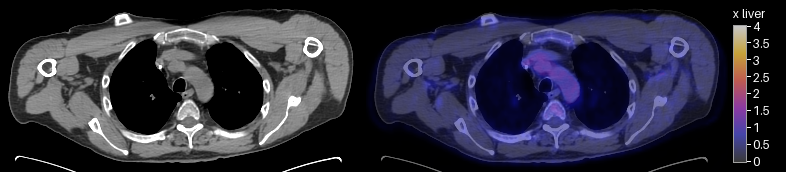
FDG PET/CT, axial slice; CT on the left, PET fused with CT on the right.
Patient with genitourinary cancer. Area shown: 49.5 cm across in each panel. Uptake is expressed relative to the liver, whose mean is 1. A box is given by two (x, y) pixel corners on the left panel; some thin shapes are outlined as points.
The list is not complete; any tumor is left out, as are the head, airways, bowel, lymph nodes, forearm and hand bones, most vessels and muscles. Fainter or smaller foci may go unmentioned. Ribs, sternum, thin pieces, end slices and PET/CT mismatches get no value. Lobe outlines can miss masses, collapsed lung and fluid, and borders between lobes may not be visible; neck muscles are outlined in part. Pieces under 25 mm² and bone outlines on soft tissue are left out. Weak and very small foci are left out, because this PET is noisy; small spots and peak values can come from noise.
Chest.
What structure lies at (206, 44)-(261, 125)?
Left upper lobe, mean uptake 0.3 times the liver's.
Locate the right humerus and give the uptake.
At (38, 59)-(55, 76); mean uptake 0.4 times the liver's.
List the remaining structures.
Aorta: (185, 68)-(212, 100); mean uptake 1.0 times the liver's
Sternum: (164, 28)-(207, 42)
Left scapula: outline (291, 96) (300, 98) (298, 104) (288, 109) (283, 122) (260, 143) (284, 118)
Vertebra: (177, 100)-(199, 119) and outline (197, 124) (202, 126) (193, 133) (191, 137) (191, 147) (189, 146) (187, 134) (178, 130) (177, 125) (183, 126) (185, 129) (191, 129); mean uptake 1.0 times the liver's
Left lower lobe: (218, 123)-(240, 129)
Right scapula: outline (93, 118) (98, 121) (103, 135) (112, 144) (118, 146) (119, 149) (125, 150) (126, 153) (110, 146) (110, 143) (101, 134) (91, 128) (89, 122)
Left humerus: (303, 37)-(322, 57); mean uptake 0.5 times the liver's
Left deep back muscles: (194, 131)-(215, 145); mean uptake 0.5 times the liver's
Right deep back muscles: (165, 133)-(186, 146); mean uptake 0.5 times the liver's
Left ribs: (244, 51)-(259, 65) and (263, 80)-(268, 91) and (262, 102)-(268, 118) and (214, 129)-(243, 137)
Right ribs: (119, 42)-(135, 58) and (102, 75)-(108, 87) and (104, 97)-(111, 114) and (123, 131)-(164, 142)
Right upper lobe: (109, 42)-(180, 133); mean uptake 0.3 times the liver's